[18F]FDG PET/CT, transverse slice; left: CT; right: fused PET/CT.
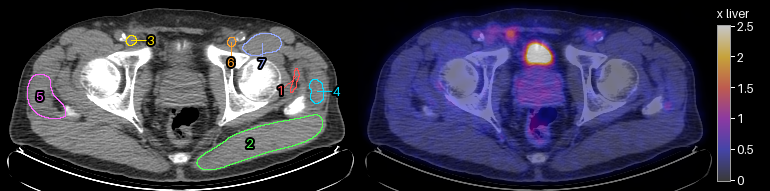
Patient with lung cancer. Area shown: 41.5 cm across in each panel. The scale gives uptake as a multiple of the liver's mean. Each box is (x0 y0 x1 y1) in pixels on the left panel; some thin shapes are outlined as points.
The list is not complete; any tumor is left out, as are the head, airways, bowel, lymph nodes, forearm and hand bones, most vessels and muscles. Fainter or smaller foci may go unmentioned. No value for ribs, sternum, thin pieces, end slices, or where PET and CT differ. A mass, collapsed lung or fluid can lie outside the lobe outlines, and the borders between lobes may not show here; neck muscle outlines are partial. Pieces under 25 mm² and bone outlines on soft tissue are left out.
The slice passes through the pelvis.
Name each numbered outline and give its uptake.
1: left gluteus minimus
2: left gluteus maximus, mean uptake 0.3 times the liver's
3: right external iliac or femoral vein
4: left gluteus medius
5: right gluteus medius, mean uptake 0.4 times the liver's
6: left external iliac or femoral vein
7: left iliopsoas, mean uptake 0.3 times the liver's
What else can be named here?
Urinary bladder: (165 46 190 75); peak over 2.5 x liver, where the scale ends
Left femoral artery: (235 32 245 41)
Right external iliac or femoral artery: (115 31 124 40)
Right gluteus maximus: (34 117 163 170); mean uptake 0.3 times the liver's
Right gluteus minimus: (59 84 88 109)
Right iliopsoas: (73 30 113 52); mean uptake 0.4 times the liver's
Left hip bone around the acetabulum: outline 212,47 248,56 248,63 233,69 232,84 238,93 242,90 265,101 264,105 220,124 226,108 226,90 222,69 209,56; mean uptake 0.3 times the liver's
Right hip bone around the acetabulum: (91 49 150 123); mean uptake 0.4 times the liver's
Coccyx or lowest sacrum: (173 154 187 162)
Left femur: (239 59 281 102) and (286 96 304 114); mean uptake 0.1 times the liver's
Right femur: (81 58 120 97); mean uptake 0.2 times the liver's
On PET there is increased uptake at (168 44 193 63), in or next to the urinary bladder (peak over 2.5 x liver, where the scale ends).